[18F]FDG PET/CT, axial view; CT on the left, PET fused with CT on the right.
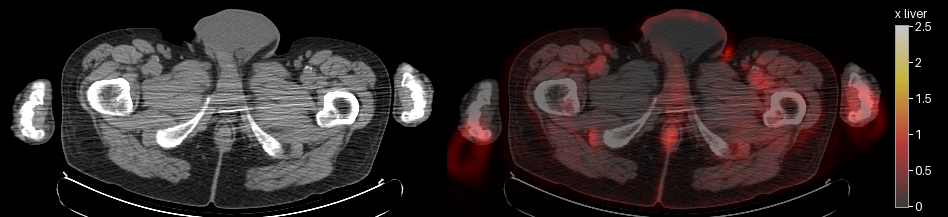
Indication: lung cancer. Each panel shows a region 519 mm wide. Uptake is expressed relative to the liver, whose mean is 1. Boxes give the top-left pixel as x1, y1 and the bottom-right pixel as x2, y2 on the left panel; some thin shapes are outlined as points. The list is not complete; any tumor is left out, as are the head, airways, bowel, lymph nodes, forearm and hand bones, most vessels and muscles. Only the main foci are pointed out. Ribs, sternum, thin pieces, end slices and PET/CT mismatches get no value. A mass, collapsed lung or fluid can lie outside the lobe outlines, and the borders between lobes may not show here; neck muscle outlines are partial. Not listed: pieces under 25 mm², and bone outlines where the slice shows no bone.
Pelvis.
The left gluteus maximus is at x1=248 y1=138 x2=342 y2=189, about 0.2 x liver. Right gluteus maximus x1=97 y1=124 x2=188 y2=179: about 0.2 x liver. The right iliopsoas muscle is at x1=126 y1=74 x2=135 y2=85. The left ischiopubic ramus and ischium are at outline 247,114 263,132 279,144 279,149 274,155 269,154 255,136. Right ischiopubic ramus and ischium outline 207,99 206,108 196,124 178,144 164,147 157,142 159,130 189,121 200,111: about 0.1 x liver. Left femur, x1=317 y1=91 x2=358 y2=126, about 0.2 x liver. Right femur, x1=87 y1=78 x2=132 y2=115, about 0.1 x liver.